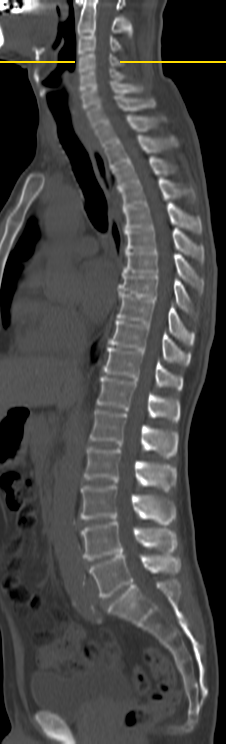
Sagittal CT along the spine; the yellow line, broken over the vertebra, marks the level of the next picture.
The line crosses the C4 vertebral body.
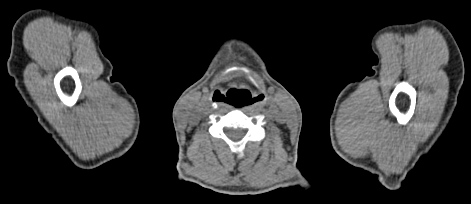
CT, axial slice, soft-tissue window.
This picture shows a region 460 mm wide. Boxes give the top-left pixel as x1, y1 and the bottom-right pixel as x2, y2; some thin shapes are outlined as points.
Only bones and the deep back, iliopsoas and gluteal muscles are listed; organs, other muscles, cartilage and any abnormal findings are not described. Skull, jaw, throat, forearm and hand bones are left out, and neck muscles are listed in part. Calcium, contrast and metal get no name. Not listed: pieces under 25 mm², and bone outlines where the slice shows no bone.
[{"structure": "C4", "location": "x1=209 y1=111 x2=264 y2=155"}, {"structure": "left humerus", "location": "x1=389 y1=82 x2=415 y2=124"}, {"structure": "right humerus", "location": "x1=54 y1=66 x2=80 y2=106"}]